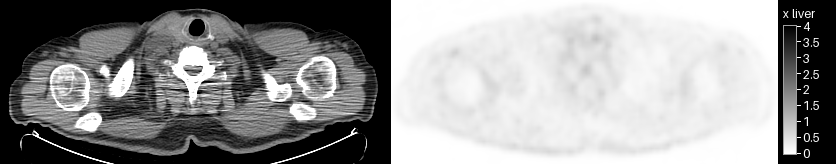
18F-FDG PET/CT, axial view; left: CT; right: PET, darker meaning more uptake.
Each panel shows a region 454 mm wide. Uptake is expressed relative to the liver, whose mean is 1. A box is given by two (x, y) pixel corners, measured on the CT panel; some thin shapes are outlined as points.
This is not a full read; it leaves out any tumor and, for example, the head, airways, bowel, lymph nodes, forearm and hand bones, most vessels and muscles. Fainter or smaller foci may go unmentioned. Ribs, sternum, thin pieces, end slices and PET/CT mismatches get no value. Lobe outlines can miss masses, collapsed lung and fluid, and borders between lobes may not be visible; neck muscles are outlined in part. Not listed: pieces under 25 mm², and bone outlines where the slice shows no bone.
Lower neck.
[{"structure": "right lobe of the thyroid", "location": "(174, 27)-(182, 41)"}, {"structure": "left paraspinal muscles (part)", "location": "(200, 84)-(218, 109)", "uptake": "about 0.5 x liver"}, {"structure": "right paraspinal muscles (part)", "location": "(163, 79)-(184, 106)", "uptake": "about 0.4 x liver"}, {"structure": "left clavicle", "location": "(265, 75)-(291, 100)", "uptake": "about 0.4 x liver"}, {"structure": "right clavicle", "location": "(102, 62)-(131, 98)", "uptake": "about 0.4 x liver"}, {"structure": "left humerus", "location": "(297, 57)-(335, 99)", "uptake": "about 0.2 x liver"}, {"structure": "right humerus", "location": "(50, 65)-(90, 110)", "uptake": "about 0.2 x liver"}, {"structure": "left scapula", "location": "(291, 101)-(315, 119)", "uptake": "about 0.3 x liver"}, {"structure": "right scapula", "location": "(74, 110)-(100, 130) and (89, 88)-(103, 99) and (102, 68)-(108, 75)", "uptake": "about 0.3 x liver"}, {"structure": "vertebrae (parts of two levels)", "location": "(181, 47)-(204, 55) and outline (180, 54) (196, 58) (205, 55) (210, 65) (211, 62) (222, 61) (214, 67) (210, 76) (199, 83) (196, 96) (191, 101) (186, 83) (170, 66) (163, 63) (168, 60) (176, 64)"}]